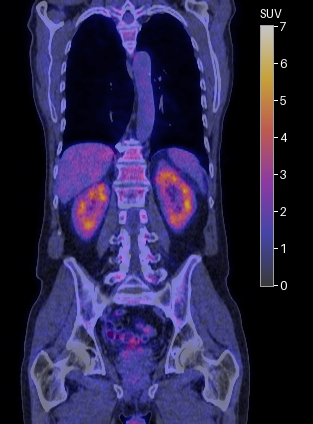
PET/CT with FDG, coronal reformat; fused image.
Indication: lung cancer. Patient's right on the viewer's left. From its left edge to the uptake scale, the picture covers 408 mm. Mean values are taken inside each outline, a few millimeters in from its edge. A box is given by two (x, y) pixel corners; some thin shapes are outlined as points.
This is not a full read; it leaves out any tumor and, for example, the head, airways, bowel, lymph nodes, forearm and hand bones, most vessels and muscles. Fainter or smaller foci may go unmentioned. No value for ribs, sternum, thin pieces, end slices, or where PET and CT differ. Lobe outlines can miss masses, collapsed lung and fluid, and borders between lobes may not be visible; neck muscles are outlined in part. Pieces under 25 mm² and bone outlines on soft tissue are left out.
The plane lies in the back part of the trunk.
[{"structure": "left kidney", "location": "(156, 163)-(195, 228)", "uptake": "mean SUV 3.5, above the liver"}, {"structure": "right kidney", "location": "(71, 182)-(109, 237)", "uptake": "mean SUV 3.4, above the liver"}, {"structure": "liver", "location": "(58, 143)-(111, 203)", "uptake": "mean SUV 2.1"}, {"structure": "lower lobe of the left lung", "location": "(136, 38)-(207, 170)", "uptake": "mean SUV 0.4, well below the liver"}, {"structure": "lower lobe of the right lung", "location": "(62, 54)-(132, 151)", "uptake": "mean SUV 0.3, well below the liver"}, {"structure": "upper lobe of the left lung", "location": "(138, 13)-(192, 59)", "uptake": "mean SUV 0.3, well below the liver"}, {"structure": "upper lobe of the right lung", "location": "(66, 15)-(123, 74)", "uptake": "mean SUV 0.3, well below the liver"}, {"structure": "spleen", "location": "(168, 148)-(205, 192)", "uptake": "mean SUV 1.9, similar to the liver"}, {"structure": "aorta", "location": "(132, 51)-(154, 140)", "uptake": "mean SUV 1.5, below the liver"}, {"structure": "left paraspinal muscles", "location": "(132, 0)-(149, 7)"}, {"structure": "right paraspinal muscles", "location": "(106, 0)-(123, 8)", "uptake": "mean SUV 1.2"}, {"structure": "left gluteus medius", "location": "(192, 265)-(233, 346)", "uptake": "mean SUV 0.8"}, {"structure": "right gluteus medius", "location": "(34, 265)-(71, 352)", "uptake": "mean SUV 0.9"}, {"structure": "left gluteus minimus", "location": "outline (192, 308) (194, 308) (207, 335) (216, 345) (216, 350) (208, 348) (206, 343) (199, 337) (192, 318)", "uptake": "mean SUV 0.9"}, {"structure": "right gluteus minimus", "location": "outline (72, 306) (75, 310) (75, 316) (64, 346) (52, 352) (46, 352) (46, 349) (51, 347) (58, 339)", "uptake": "mean SUV 1.1"}, {"structure": "left psoas muscle", "location": "outline (150, 191) (156, 211) (166, 231) (168, 238) (167, 250) (162, 249) (159, 243) (159, 233) (150, 220) (148, 198)", "uptake": "mean SUV 0.9"}, {"structure": "right psoas muscle", "location": "(96, 197)-(114, 254)", "uptake": "mean SUV 0.9"}, {"structure": "left iliac bone and acetabulum", "location": "(165, 255)-(202, 372)", "uptake": "mean SUV 1.2"}, {"structure": "left ischiopubic ramus", "location": "(148, 385)-(156, 397)"}, {"structure": "right iliac bone and acetabulum", "location": "(63, 257)-(104, 374)", "uptake": "mean SUV 1.1"}, {"structure": "right ischiopubic ramus", "location": "(113, 385)-(122, 397)"}, {"structure": "sacrum", "location": "(96, 283)-(170, 314)", "uptake": "mean SUV 1.5"}, {"structure": "left femur", "location": "(179, 347)-(238, 412)", "uptake": "mean SUV 0.5"}, {"structure": "right femur", "location": "(30, 349)-(89, 412)", "uptake": "mean SUV 0.5"}, {"structure": "left scapula", "location": "outline (185, 0) (204, 0) (206, 2) (208, 35) (219, 71) (219, 100) (215, 112) (213, 110) (214, 69) (209, 52) (206, 28) (193, 12) (186, 10)", "uptake": "mean SUV 0.8"}, {"structure": "right scapula", "location": "outline (41, 0) (44, 0) (46, 4) (45, 12) (48, 20) (52, 23) (59, 23) (60, 21) (62, 21) (62, 25) (60, 25) (55, 30) (50, 41) (51, 63) (49, 69) (48, 97) (51, 104) (53, 105) (56, 114) (55, 121) (53, 121) (51, 117) (48, 100) (48, 69) (50, 61) (48, 52) (49, 30) (41, 20) (36, 8) (37, 4)", "uptake": "mean SUV 1.0"}, {"structure": "vertebrae (parts of 12 levels)", "location": "(122, 0)-(133, 10) and outline (147, 4) (149, 7) (145, 12) (135, 19) (137, 27) (135, 25) (118, 27) (119, 19) (110, 14) (107, 8) (109, 6) (118, 11) (123, 11) (122, 22) (130, 24) (134, 20) (131, 11) (142, 8) and (119, 28)-(137, 44) and (123, 43)-(135, 53) and (124, 139)-(137, 143) and (116, 144)-(144, 160) and (114, 165)-(148, 183) and (114, 188)-(146, 207) and (118, 210)-(125, 222) and (140, 210)-(146, 222) and (138, 227)-(156, 252) and (110, 229)-(130, 256) and (138, 246)-(159, 265) and (109, 248)-(130, 267) and (105, 265)-(146, 288) and (142, 265)-(165, 282)", "uptake": "mean SUV 2.1"}, {"structure": "right ribs", "location": "outline (93, 8) (107, 9) (109, 14) (106, 16) (100, 12) (93, 12) (76, 25) (77, 19) (82, 13) and (65, 41)-(69, 53) and (61, 62)-(65, 74) and (60, 83)-(64, 91) and (61, 99)-(64, 112) and (61, 118)-(64, 130) and (57, 141)-(61, 153) and (53, 165)-(56, 177) and (53, 195)-(56, 207)"}, {"structure": "left ribs", "location": "outline (153, 6) (163, 6) (164, 8) (173, 9) (180, 15) (186, 25) (169, 12) (164, 12) (163, 10) (160, 12) (155, 10) (148, 14) (148, 9) and (192, 38)-(197, 50) and (197, 58)-(202, 72) and (199, 81)-(205, 89) and (201, 96)-(205, 108) and (203, 116)-(206, 127) and (204, 137)-(208, 151) and (209, 163)-(212, 177) and (209, 197)-(212, 207)"}]
Increased uptake in or close to the left kidney lies at (160, 173)-(177, 181), (181, 186)-(188, 192) and (184, 199)-(189, 211); highest among them: SUV up to 5.6 here. Increased uptake in or close to the right kidney lies at (78, 203)-(84, 213), (84, 220)-(92, 228) and (98, 186)-(105, 200); brightest of these: SUV up to 5.7 here.